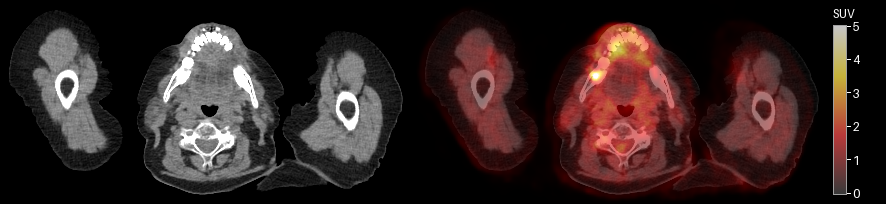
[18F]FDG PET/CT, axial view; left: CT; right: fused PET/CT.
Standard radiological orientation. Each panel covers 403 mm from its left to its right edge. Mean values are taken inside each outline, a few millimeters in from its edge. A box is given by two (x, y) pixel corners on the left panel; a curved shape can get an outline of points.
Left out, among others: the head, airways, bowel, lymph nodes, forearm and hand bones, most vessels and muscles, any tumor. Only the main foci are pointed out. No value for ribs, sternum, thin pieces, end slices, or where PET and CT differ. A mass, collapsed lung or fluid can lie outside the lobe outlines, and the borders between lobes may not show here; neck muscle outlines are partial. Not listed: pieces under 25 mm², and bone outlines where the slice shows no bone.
Level of the upper cervical spine.
Structures:
Left humerus: (336, 91)-(358, 129); SUVmean about 0.7
Right humerus: (55, 68)-(77, 108); SUVmean about 0.6
Cervical vertebra: (181, 122)-(233, 164); SUVmean about 1.3